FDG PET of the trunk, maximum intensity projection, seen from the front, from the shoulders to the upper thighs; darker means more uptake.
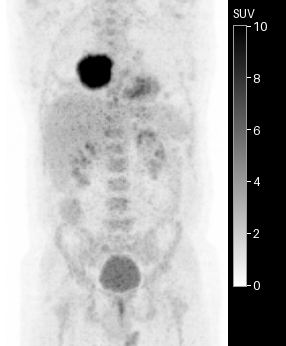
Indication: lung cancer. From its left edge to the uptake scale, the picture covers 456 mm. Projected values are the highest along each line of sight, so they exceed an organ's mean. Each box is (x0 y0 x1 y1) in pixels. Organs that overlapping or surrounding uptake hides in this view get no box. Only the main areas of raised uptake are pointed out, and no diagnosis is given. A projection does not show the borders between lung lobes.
| Structure | Location | Uptake |
|---|---|---|
| liver | (42 86 147 193) | around SUV 2.6 as projected |
| spleen | (136 100 191 147) | around SUV 2.1 as projected |
| left kidney | (125 119 174 181) | SUV up to 5.6 here |
| right kidney | (65 129 108 193) | SUV up to 6.2 here |
| bladder | (98 254 141 297) | SUV up to 6.4 here |
Increased uptake in the chest, right of the midline covers (74 51 115 91) (peak above the display maximum of SUV 10). A focus of increased uptake lies in the lower chest or upper abdomen, near the midline, at (113 96 118 103); SUV up to 5.3 here.
Further increased uptake at (116 299 124 315) (SUV up to 5.8 here) lies outside the named organs, though on this projection it may overlap them.